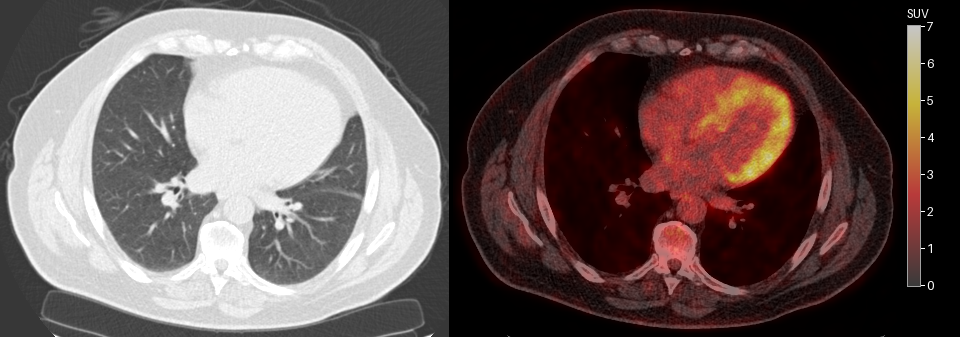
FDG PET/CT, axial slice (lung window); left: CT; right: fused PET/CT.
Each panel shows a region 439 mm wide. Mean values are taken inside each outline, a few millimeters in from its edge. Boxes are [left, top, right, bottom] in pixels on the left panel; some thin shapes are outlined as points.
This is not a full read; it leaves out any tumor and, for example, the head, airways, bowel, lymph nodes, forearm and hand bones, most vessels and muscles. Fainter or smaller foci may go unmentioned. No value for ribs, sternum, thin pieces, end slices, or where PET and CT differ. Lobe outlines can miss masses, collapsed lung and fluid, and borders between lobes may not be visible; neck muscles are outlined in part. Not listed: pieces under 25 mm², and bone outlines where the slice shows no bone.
Chest.
On this slice:
- Left lower lobe: [248, 189, 361, 284]; SUVmean 0.6
- Right lower lobe: [94, 154, 217, 272]; SUVmean 0.6
- Right middle lobe: [91, 54, 194, 190]; SUVmean 0.5
- Left upper lobe: [285, 114, 366, 202]; SUVmean 0.5
- Myocardium: outline 318,88 329,92 340,108 340,139 329,158 314,173 301,181 282,184 275,176 297,171 327,144 333,127 332,111 327,103 321,99 308,99 299,102 274,124 246,133 244,128 293,92; SUVmean 3.8
- Left atrium: [202, 145, 275, 188]; SUVmean 1.9
- Right atrium: [184, 96, 238, 150]; SUVmean 2.0
- Left ventricle: [244, 100, 332, 175]; SUVmean 2.6
- Right ventricle: [215, 68, 317, 128]; SUVmean 2.5
- Aorta: [224, 196, 254, 224]; SUVmean 2.0
- Left deep back muscles: [222, 282, 263, 308]; SUVmean 0.7
- Right deep back muscles: [170, 279, 212, 301]; SUVmean 0.8
- Left scapula: [367, 223, 393, 253]
- Right scapula: outline 56,193 59,194 65,209 74,220 76,229 85,238 87,244 76,235 68,219 57,208 55,202
- Sternum: [227, 47, 237, 54]
- Vertebrae (parts of two levels): [201, 222, 244, 279] and [211, 277, 226, 293]; SUVmean 2.2
- Right ribs: [105, 69, 118, 85] and [85, 192, 103, 238] and [175, 254, 204, 279] and [124, 262, 150, 282]
- Left ribs: [364, 171, 377, 211] and [336, 234, 361, 272] and outline 242,257 245,264 259,278 279,288 289,289 290,292 270,292 253,284 238,266